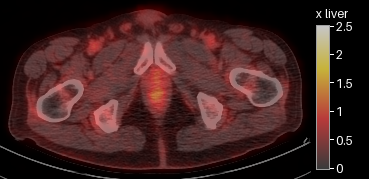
18F-FDG PET/CT, axial view; PET fused with CT.
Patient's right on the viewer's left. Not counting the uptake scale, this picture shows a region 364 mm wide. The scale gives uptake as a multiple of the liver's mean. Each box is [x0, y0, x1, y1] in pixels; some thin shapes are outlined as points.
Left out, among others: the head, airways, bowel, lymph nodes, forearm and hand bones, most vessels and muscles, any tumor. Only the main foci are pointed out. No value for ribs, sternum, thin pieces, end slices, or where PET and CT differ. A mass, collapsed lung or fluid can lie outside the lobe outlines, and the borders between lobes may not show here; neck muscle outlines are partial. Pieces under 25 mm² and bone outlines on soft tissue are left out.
Pelvic level.
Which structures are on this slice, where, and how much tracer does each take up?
Structures:
- Left gluteus maximus: [178, 109, 282, 151]; mean uptake 0.2 times the liver's
- Right gluteus maximus: [34, 123, 143, 151]; mean uptake 0.3 times the liver's
- Left iliopsoas: [222, 44, 248, 62]; mean uptake 0.3 times the liver's
- Right iliopsoas: [62, 54, 85, 74]; mean uptake 0.4 times the liver's
- Left ischium: [197, 93, 222, 128]; mean uptake 0.4 times the liver's
- Left pubic bone: [154, 42, 175, 74]; mean uptake 0.5 times the liver's
- Right ischium: [94, 99, 117, 132]; mean uptake 0.6 times the liver's
- Right pubic body: [134, 43, 152, 75]; mean uptake 0.5 times the liver's
- Left femur: [229, 66, 282, 106]; mean uptake 0.3 times the liver's
- Right femur: [37, 78, 83, 122]; mean uptake 0.3 times the liver's